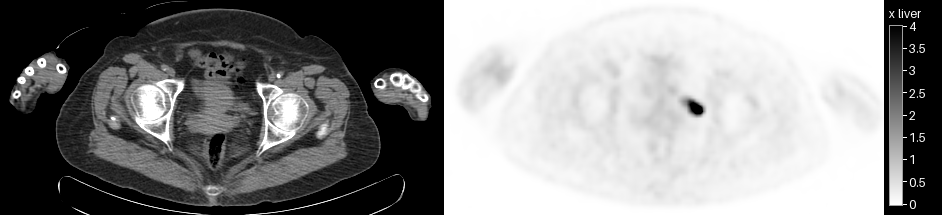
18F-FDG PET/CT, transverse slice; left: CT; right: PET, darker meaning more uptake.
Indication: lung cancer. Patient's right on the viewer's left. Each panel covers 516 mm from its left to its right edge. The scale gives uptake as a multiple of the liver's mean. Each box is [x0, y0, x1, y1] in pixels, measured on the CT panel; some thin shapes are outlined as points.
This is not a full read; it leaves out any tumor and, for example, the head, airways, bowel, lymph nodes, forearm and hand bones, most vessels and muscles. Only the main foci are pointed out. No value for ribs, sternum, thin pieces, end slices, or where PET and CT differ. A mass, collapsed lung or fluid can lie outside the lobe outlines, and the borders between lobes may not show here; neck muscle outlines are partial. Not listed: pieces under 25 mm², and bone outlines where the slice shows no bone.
Pelvis.
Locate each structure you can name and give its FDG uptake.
Outlined structures:
Urinary bladder: [222, 103, 247, 110]
Left femoral artery: [276, 71, 283, 77]
Right femoral artery: [161, 65, 167, 70]
Left external iliac or femoral vein: [268, 74, 276, 81]
Right external iliac or femoral vein: [166, 68, 174, 76]
Left gluteus maximus: outline 334,135 340,137 344,148 338,159 277,184 243,193 234,190 236,180 252,168 317,145; mean uptake 0.3 times the liver's
Right gluteus maximus: outline 97,128 173,163 191,178 191,188 183,189 168,184 102,157 91,145 92,135; mean uptake 0.3 times the liver's
Right gluteus medius: [92, 78, 112, 125]; mean uptake 0.4 times the liver's
Left gluteus minimus: [315, 91, 323, 120]
Right gluteus minimus: [111, 84, 129, 123]
Left iliopsoas: [278, 72, 306, 89]; mean uptake 0.3 times the liver's
Right iliopsoas: [134, 59, 163, 79]; mean uptake 0.4 times the liver's
Left hip bone around the acetabulum: [257, 84, 294, 153]; mean uptake 0.4 times the liver's
Right hip bone around the acetabulum: [137, 80, 182, 145]; mean uptake 0.5 times the liver's
Coccyx or lowest sacrum: [206, 186, 219, 194]
Left femur: [272, 93, 308, 131]; mean uptake 0.2 times the liver's
Right femur: [131, 84, 165, 120]; mean uptake 0.3 times the liver's
Increased uptake in or close to the urinary bladder lies at [242, 99, 259, 115]; peak above 4 times the liver's mean, the top of the scale.